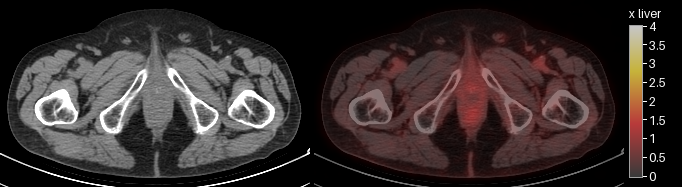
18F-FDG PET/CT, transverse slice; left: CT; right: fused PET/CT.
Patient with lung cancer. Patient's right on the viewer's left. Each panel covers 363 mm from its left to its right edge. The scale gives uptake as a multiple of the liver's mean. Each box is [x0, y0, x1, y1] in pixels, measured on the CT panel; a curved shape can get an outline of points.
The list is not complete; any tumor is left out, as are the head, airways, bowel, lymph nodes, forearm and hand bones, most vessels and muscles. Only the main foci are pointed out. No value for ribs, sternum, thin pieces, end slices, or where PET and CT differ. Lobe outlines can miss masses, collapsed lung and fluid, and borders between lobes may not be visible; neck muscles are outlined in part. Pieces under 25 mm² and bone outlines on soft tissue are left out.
The slice passes through the pelvis.
Outlined structures:
- Left gluteus maximus: [180, 133, 268, 167]; about 0.3 x liver
- Right gluteus maximus: [44, 130, 132, 166]; about 0.3 x liver
- Left iliopsoas muscle: [236, 79, 250, 91]
- Right iliopsoas muscle: [61, 79, 73, 91]
- Left ischiopubic ramus and ischium: outline 167,67 177,73 196,98 216,110 217,119 203,133 196,131 192,108 166,74; about 0.3 x liver
- Right ischiopubic ramus and ischium: outline 144,69 147,75 123,112 120,130 116,133 106,131 100,120 101,112 121,99 139,72; about 0.3 x liver
- Left femur: [229, 90, 274, 127]; about 0.2 x liver
- Right femur: [34, 89, 76, 125]; about 0.2 x liver